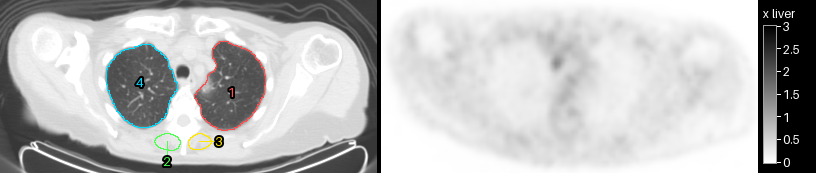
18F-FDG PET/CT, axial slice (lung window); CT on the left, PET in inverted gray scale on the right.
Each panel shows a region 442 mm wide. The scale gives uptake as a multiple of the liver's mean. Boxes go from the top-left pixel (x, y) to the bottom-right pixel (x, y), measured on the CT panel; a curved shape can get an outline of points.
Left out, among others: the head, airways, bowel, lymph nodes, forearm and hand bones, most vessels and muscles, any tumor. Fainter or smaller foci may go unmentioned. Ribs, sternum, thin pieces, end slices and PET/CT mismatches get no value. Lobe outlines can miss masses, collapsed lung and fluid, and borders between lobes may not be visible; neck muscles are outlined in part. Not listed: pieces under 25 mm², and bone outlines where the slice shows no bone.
Thoracic level.
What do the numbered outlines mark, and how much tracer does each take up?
1: left upper lobe, mean uptake 0.2 times the liver's
2: right deep back muscles, mean uptake 0.5 times the liver's
3: left deep back muscles, mean uptake 0.4 times the liver's
4: right upper lobe, mean uptake 0.2 times the liver's
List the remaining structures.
Left clavicle: (196, 18) to (229, 32); mean uptake 0.3 times the liver's
Right clavicle: (127, 17) to (173, 33); mean uptake 0.3 times the liver's
Left humerus: (302, 35) to (341, 73); mean uptake 0.2 times the liver's
Right humerus: (32, 28) to (61, 60); mean uptake 0.2 times the liver's
Left scapula: outline (297, 64) (311, 74) (311, 80) (304, 91) (289, 97) (273, 127) (264, 136) (244, 145) (274, 121) (283, 107); mean uptake 0.4 times the liver's
Right scapula: outline (77, 33) (84, 37) (87, 44) (87, 60) (80, 77) (83, 93) (92, 107) (113, 127) (115, 135) (85, 108) (76, 87) (65, 77) (70, 66) (67, 63) (56, 64) (65, 48) (73, 48) (77, 44); mean uptake 0.5 times the liver's
Vertebrae (parts of two levels): (173, 87) to (195, 106) and outline (192, 108) (199, 128) (187, 138) (185, 152) (182, 154) (182, 140) (169, 131) (168, 127) (174, 118) (174, 110)
Right ribs: (124, 36) to (141, 47) and (102, 52) to (111, 65) and (98, 76) to (105, 90) and (104, 101) to (119, 121) and (166, 108) to (172, 120)
Left ribs: (226, 32) to (244, 45) and (256, 52) to (266, 63) and (266, 78) to (272, 91) and (253, 107) to (265, 120) and (195, 108) to (200, 119)